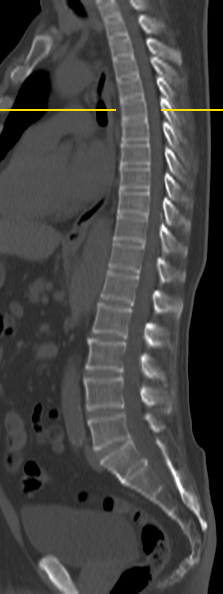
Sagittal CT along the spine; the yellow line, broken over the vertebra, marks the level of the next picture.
Level: T6.
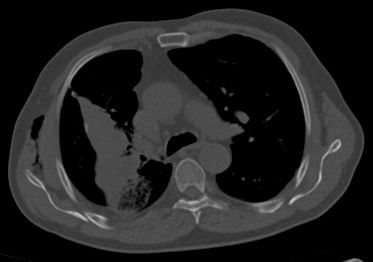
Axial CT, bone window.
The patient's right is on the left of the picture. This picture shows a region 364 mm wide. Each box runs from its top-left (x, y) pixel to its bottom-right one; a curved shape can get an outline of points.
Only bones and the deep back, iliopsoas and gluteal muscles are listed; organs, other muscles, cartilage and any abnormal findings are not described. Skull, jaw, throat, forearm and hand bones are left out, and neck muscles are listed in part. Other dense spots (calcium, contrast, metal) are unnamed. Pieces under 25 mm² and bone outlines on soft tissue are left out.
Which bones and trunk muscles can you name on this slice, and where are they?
Structures:
Part of T5: (193, 211) to (200, 222)
T6 vertebra: (173, 159) to (227, 211)
Left 4th rib: outline (278, 49) (294, 69) (303, 88) (309, 112) (309, 134) (298, 88)
Left 5th rib: (295, 157) to (307, 187)
Left 6th rib: (252, 200) to (281, 211)
Right 4th rib: outline (101, 49) (103, 51) (88, 59) (73, 74) (64, 91) (58, 113) (59, 95) (71, 69) (85, 55)
Right 5th rib: (58, 160) to (77, 201)
Right 6th rib: (87, 212) to (112, 228)
Sternum: (157, 32) to (188, 46)
Left scapula: outline (336, 139) (341, 144) (337, 150) (324, 158) (321, 179) (318, 184) (307, 194) (289, 203) (295, 195) (308, 191) (315, 184) (318, 179) (321, 158)
Right scapula: outline (27, 170) (43, 184) (52, 201) (59, 208) (79, 212) (85, 219) (56, 208) (50, 202) (44, 190) (27, 178)
Left deep back muscles: (202, 209) to (234, 227)
Right deep back muscles: (155, 211) to (192, 231)